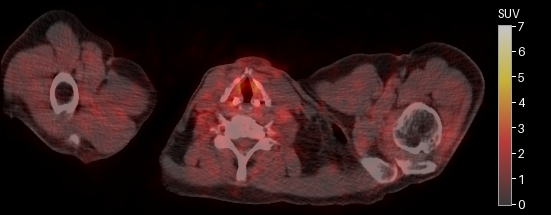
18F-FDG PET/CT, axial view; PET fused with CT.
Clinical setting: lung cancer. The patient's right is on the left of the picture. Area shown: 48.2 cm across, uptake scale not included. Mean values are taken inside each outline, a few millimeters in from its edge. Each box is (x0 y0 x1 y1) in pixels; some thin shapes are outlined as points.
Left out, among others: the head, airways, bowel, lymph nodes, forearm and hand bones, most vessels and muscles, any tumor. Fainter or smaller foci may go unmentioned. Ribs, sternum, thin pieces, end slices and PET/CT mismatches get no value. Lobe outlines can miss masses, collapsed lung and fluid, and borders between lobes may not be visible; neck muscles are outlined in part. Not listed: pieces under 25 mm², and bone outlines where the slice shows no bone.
Level of the lower cervical spine.
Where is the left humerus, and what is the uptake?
At (393 102 441 155); SUVmean 0.4.
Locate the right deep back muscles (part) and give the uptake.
At (203 152 233 177); SUVmean 1.1.
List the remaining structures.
Left deep back muscles (part): (249 154 279 182); SUVmean 1.1
Cervical vertebrae (parts of two levels): (218 114 274 137) and (211 128 219 133) and (214 135 233 145) and (255 138 276 147) and outline 221,145 233,146 238,154 243,155 255,146 268,148 257,148 251,152 245,162 245,176 243,179 238,179 237,154 230,147 217,147; SUVmean 1.0
Right humerus: (50 72 78 117); SUVmean 0.5
Left clavicle: (360 157 396 182); SUVmean 0.5
Right scapula: (69 135 78 143)
Left scapula: (395 154 434 174); SUVmean 0.7
A focus of increased uptake lies in the lower neck, left of the midline, in front of the spine, at (249 79 259 95); peak SUV 3.5 in this picture. A focus of increased uptake lies in the lower neck, near the midline, in front of the spine, at (235 80 245 97); peak SUV 3.5 in this picture.